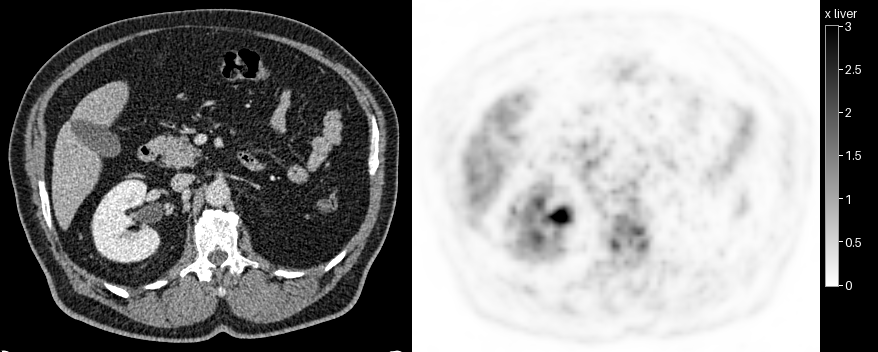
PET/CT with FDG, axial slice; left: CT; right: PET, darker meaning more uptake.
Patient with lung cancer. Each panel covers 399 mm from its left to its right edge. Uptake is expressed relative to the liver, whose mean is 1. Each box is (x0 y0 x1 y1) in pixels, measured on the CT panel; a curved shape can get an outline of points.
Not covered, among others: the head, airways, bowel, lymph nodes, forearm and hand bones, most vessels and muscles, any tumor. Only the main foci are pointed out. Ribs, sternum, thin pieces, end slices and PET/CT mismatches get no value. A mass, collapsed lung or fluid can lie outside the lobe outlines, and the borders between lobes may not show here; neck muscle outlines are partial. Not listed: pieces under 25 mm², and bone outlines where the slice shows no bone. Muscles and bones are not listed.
The slice passes through the abdomen.
Anatomy and uptake:
Gallbladder: (72 120 120 156); mean uptake 0.6 times the liver's
Right kidney: (92 180 159 262); mean uptake 1.0 times the liver's
Liver: (52 81 128 228); here 0.8 times the whole liver's mean
Pancreas: (157 135 200 168); mean uptake 0.7 times the liver's
Aorta: (206 180 229 205); mean uptake 0.7 times the liver's
Inferior vena cava: (170 174 194 191); mean uptake 0.5 times the liver's
On PET there is increased uptake at (136 208 157 224), in or next to the right kidney (peak above 3 times the liver's mean, the top of the scale).